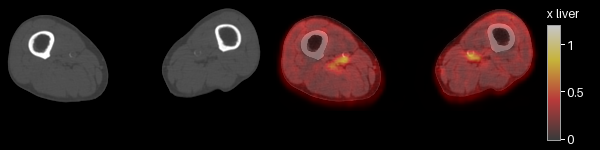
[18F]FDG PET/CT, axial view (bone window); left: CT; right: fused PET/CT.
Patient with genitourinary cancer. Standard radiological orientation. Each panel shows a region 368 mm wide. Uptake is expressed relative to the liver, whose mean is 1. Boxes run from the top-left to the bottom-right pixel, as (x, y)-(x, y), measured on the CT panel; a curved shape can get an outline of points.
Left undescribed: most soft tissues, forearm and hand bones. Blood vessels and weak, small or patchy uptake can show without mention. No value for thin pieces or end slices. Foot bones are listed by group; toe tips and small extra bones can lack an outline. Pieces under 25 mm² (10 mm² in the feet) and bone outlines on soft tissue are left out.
Thighs.
Left femur, (214, 23)-(241, 52), mean uptake 0.1 times the liver's. The right femur is at (28, 30)-(54, 59), mean uptake 0.1 times the liver's.